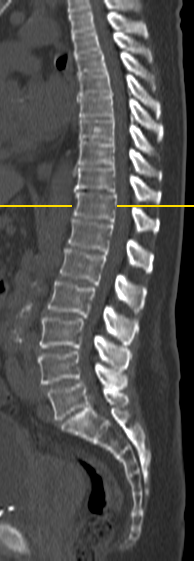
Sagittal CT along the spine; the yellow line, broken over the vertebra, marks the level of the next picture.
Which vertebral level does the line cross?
Level: T11.
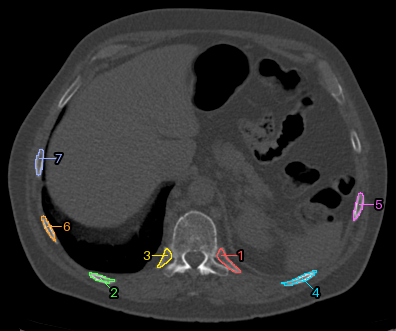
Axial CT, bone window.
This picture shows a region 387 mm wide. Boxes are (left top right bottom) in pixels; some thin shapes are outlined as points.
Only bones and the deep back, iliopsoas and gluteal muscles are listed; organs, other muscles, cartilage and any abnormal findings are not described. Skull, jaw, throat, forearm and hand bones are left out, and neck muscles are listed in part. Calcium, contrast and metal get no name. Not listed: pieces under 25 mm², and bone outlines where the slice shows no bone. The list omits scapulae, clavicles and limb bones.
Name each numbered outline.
1: left 11th rib
2: right 10th rib
3: right 11th rib
4: left 10th rib
5: left 9th rib
6: right 9th rib
7: right 8th rib
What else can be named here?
T11 vertebra: (164 211 227 276)
Left 7th rib: (332 84 343 101)
Left 8th rib: (350 129 360 151)
Right 7th rib: (59 76 82 106)
Left deep back muscles: (200 276 269 303)
Right deep back muscles: (123 273 188 298)